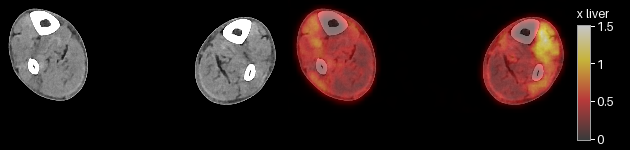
18F-FDG PET/CT, axial slice; CT on the left, PET fused with CT on the right.
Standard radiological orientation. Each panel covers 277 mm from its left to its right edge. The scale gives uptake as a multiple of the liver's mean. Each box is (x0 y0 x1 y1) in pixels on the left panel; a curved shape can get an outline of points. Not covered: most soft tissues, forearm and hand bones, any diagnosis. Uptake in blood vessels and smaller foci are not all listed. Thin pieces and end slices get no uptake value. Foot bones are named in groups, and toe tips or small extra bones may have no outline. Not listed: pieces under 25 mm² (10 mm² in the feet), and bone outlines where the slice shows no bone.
Lower legs.
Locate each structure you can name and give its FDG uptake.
On this slice:
- Left fibula: (245 63 256 81)
- Right fibula: (27 59 38 73)
- Left tibia: (224 17 252 44); mean uptake 0.1 times the liver's
- Right tibia: (30 9 58 35); mean uptake 0.1 times the liver's
There is a focus of increased uptake in the left lower leg, next to the left tibia (peak uptake 1.4 times the liver's mean), at (245 23 270 63). Blood vessels and other physiologic uptake can look like this, as can disease.